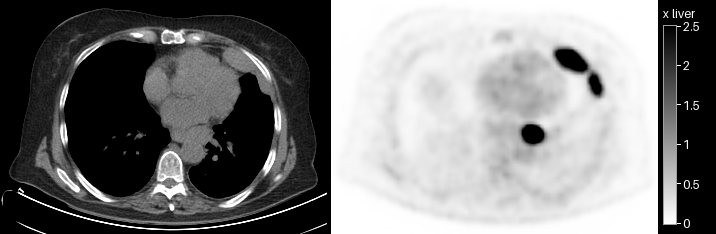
18F-FDG PET/CT, transverse slice; left: CT; right: PET, darker meaning more uptake.
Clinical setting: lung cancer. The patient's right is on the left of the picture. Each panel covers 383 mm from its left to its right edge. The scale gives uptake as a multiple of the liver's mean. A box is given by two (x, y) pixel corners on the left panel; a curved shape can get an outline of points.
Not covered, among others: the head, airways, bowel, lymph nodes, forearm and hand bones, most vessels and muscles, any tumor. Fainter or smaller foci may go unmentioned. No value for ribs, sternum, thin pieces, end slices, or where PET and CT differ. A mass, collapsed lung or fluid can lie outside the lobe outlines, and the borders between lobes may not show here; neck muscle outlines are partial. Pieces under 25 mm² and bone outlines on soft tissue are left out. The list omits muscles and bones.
Chest.
On this slice:
Left lower lobe: (190, 120)-(272, 197); mean uptake 0.4 times the liver's
Right lower lobe: (76, 106)-(169, 196); mean uptake 0.3 times the liver's
Right middle lobe: (86, 42)-(148, 105) and (147, 45)-(153, 58); mean uptake 0.2 times the liver's
Left upper lobe: outline (248, 74) (253, 75) (255, 78) (252, 75) (249, 80) (250, 86) (255, 94) (259, 98) (263, 100) (268, 100) (269, 99) (268, 97) (269, 97) (270, 104) (272, 105) (272, 113) (273, 114) (273, 123) (272, 124) (272, 128) (268, 126) (265, 126) (263, 123) (256, 122) (255, 120) (252, 120) (251, 119) (236, 119) (235, 120) (231, 120) (231, 119) (229, 118) (228, 119) (228, 122) (227, 120) (225, 120) (226, 120) (229, 116) (232, 114) (232, 112) (236, 109) (236, 106) (238, 104) (239, 100) (240, 100) (239, 103) (236, 108) (236, 110) (238, 111) (235, 111) (231, 116) (233, 118) (235, 117) (237, 118) (240, 116) (241, 115) (240, 112) (242, 113) (246, 113) (250, 110) (250, 108) (254, 101) (253, 100) (256, 98) (255, 95) (249, 86) (247, 85) (248, 83) (248, 78) (247, 77) (243, 80) (244, 87) (243, 88) (243, 94) (241, 98) (243, 92) (243, 86) (242, 85) (241, 79) (243, 77) (245, 77) (246, 75)
Myocardium: outline (218, 66) (228, 68) (235, 74) (239, 92) (230, 110) (214, 117) (211, 113) (224, 103) (229, 94) (229, 86) (222, 77) (206, 84) (194, 77); mean uptake 0.5 times the liver's
Left atrium: (162, 97)-(210, 125); mean uptake 0.7 times the liver's
Right atrium: (142, 63)-(171, 104); mean uptake 0.7 times the liver's
Left ventricle: (188, 78)-(228, 112); mean uptake 0.7 times the liver's
Right ventricle: (165, 48)-(219, 76); mean uptake 0.7 times the liver's
Aorta: (182, 141)-(204, 164); mean uptake 0.8 times the liver's
Focal uptake in the chest, left of the midline, next to the left lower lobe and the aorta, at (189, 124)-(214, 144): peak above 2.5 times the liver's mean, the top of the scale. There is a focus of increased uptake in the chest, left of the midline, next to a left rib (peak above 2.5 times the liver's mean, the top of the scale), at (223, 48)-(257, 73). A focus of increased uptake lies in the chest, left of the midline, next to a left rib and the left upper lobe, at (257, 71)-(271, 96); peak above 2.5 times the liver's mean, the top of the scale.